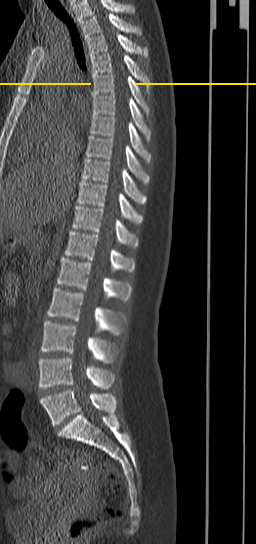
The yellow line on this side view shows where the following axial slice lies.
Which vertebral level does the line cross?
The line crosses the T5 vertebral body.
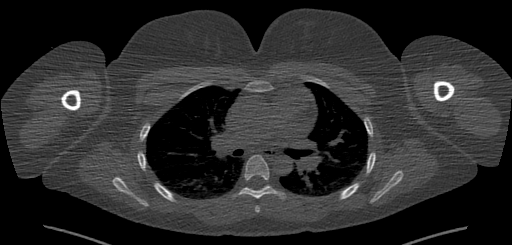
CT, axial slice, bone window.
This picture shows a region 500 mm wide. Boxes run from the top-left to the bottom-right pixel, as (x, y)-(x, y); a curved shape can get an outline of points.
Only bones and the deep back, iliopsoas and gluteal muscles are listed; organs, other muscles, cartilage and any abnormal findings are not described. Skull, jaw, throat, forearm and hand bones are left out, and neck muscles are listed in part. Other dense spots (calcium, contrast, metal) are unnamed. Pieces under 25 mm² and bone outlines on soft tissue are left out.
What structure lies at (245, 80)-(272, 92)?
Sternum.
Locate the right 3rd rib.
At (140, 124)-(150, 140).
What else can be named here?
Right scapula: (113, 177)-(147, 205)
Left 5th rib: (340, 184)-(357, 198)
Right 5th rib: (155, 182)-(176, 201)
Right 4th rib: (138, 153)-(145, 171)
Right humerus: (61, 89)-(81, 110)
Left scapula: (371, 170)-(402, 201)
Left 3rd rib: (365, 118)-(373, 135)
Left 4th rib: (366, 153)-(374, 172)
Left humerus: (433, 80)-(454, 101)
T5 vertebra: (244, 155)-(268, 180) and (238, 185)-(285, 198)
Right deep back muscles: (218, 196)-(253, 215)
Left 2nd rib: (306, 76)-(328, 87)
Left deep back muscles: (261, 196)-(297, 215)
Right 2nd rib: (180, 82)-(210, 98)
Part of T4: (255, 205)-(259, 211)